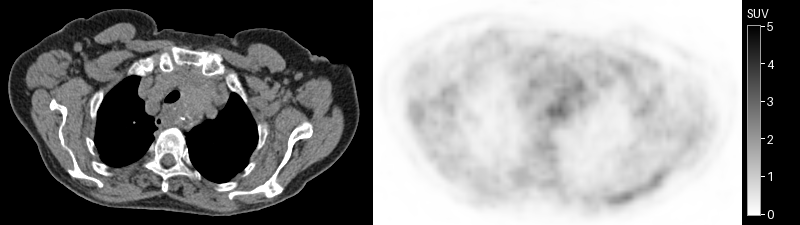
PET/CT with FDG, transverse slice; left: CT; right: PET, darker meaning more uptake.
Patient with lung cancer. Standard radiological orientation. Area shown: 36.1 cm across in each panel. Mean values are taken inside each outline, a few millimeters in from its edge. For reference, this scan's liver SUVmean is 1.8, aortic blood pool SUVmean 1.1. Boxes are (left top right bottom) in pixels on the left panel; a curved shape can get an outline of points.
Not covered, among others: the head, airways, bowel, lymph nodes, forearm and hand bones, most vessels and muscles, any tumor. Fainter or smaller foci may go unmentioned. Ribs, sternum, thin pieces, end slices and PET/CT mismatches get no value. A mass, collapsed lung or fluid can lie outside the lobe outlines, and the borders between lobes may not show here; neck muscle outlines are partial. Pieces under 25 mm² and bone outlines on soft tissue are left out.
Chest.
The left upper lobe is at (186 94 256 182), SUVmean 0.4, well below the liver. The right upper lobe is at (95 76 156 166), SUVmean 0.4, well below the liver. Left deep back muscles (169 177 194 195): SUVmean 1.2. Right deep back muscles, (131 171 161 190), SUVmean 1.2. The left clavicle is at (201 53 224 75), SUVmean 1.0. The right clavicle is at (157 51 175 71), SUVmean 1.0. Left scapula outline 304,122 311,125 312,133 293,144 287,162 277,174 282,189 271,196 256,192 231,197 230,191 250,191 272,176 284,157 291,133: SUVmean 1.2. Right scapula at outline 53,100 66,108 62,127 64,143 72,151 80,170 101,181 102,185 91,179 74,176 68,171 73,163 59,137 63,118 59,110 51,109. Sternum at (170 47 207 66). Vertebrae (parts of two levels): (165 128 184 141) and (145 134 194 179) and (162 182 167 190). The right ribs are at (128 59 151 75) and (91 93 102 118) and (86 139 94 155) and (92 162 110 175). The left ribs are at (228 76 245 102) and (257 125 265 149) and (183 149 189 162) and (243 163 253 176) and (215 182 234 190).